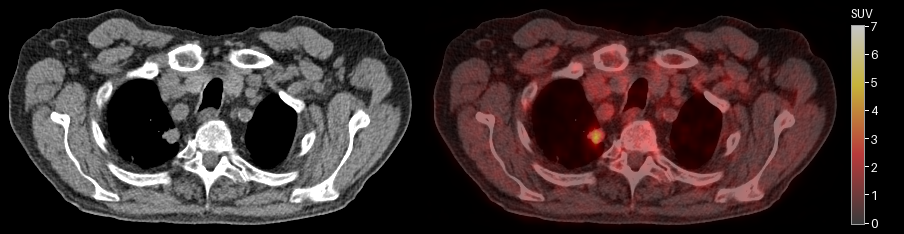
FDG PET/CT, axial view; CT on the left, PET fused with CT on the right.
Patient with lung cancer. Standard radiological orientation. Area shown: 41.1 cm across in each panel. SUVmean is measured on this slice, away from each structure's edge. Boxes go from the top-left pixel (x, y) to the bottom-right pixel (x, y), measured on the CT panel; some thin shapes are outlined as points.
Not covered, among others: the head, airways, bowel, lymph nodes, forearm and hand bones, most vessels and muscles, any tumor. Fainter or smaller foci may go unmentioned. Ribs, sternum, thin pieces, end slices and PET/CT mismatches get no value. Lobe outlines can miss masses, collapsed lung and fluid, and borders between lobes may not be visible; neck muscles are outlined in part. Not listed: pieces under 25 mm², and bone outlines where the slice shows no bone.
Level of the thoracic inlet.
Left upper lobe (245, 96) to (295, 167): SUVmean 0.7. The right upper lobe is at (108, 80) to (177, 167), SUVmean 0.6. The left thyroid lobe is at (218, 70) to (242, 96), SUVmean 1.3. Right thyroid lobe, (186, 69) to (217, 92), SUVmean 1.4. Left deep back muscles (212, 177) to (244, 202): SUVmean 0.8. The right deep back muscles are at (168, 173) to (201, 202), SUVmean 0.7. Left clavicle (230, 49) to (272, 67): SUVmean 1.2. Right clavicle, (167, 45) to (202, 70), SUVmean 1.5. Left scapula outline (358, 110) (367, 114) (369, 122) (355, 132) (350, 153) (335, 176) (333, 185) (337, 195) (326, 200) (309, 197) (293, 200) (294, 189) (322, 182) (339, 165) (349, 144) (349, 121): SUVmean 1.1. The right scapula is at outline (53, 112) (69, 117) (67, 145) (80, 170) (103, 189) (116, 194) (116, 199) (94, 196) (94, 185) (80, 173) (66, 151) (64, 128) (51, 119), SUVmean 1.1. Vertebrae (parts of two levels) (193, 120) to (231, 152) and outline (198, 153) (208, 173) (212, 173) (222, 157) (226, 157) (229, 164) (240, 171) (244, 181) (235, 181) (221, 173) (212, 180) (207, 192) (202, 177) (181, 165) (194, 159): SUVmean 1.9. The right ribs are at (128, 63) to (157, 78) and (96, 83) to (110, 105) and (93, 122) to (106, 152) and (178, 142) to (193, 158) and (108, 165) to (168, 185). Left ribs: (279, 91) to (303, 112) and (299, 133) to (314, 155) and outline (232, 150) (264, 173) (295, 173) (295, 176) (280, 184) (247, 178) (242, 169) (231, 161).
There is a focus of increased uptake in the chest, right of the midline, next to the right upper lobe (peak SUV 4.6 in this picture), at (166, 130) to (175, 144).